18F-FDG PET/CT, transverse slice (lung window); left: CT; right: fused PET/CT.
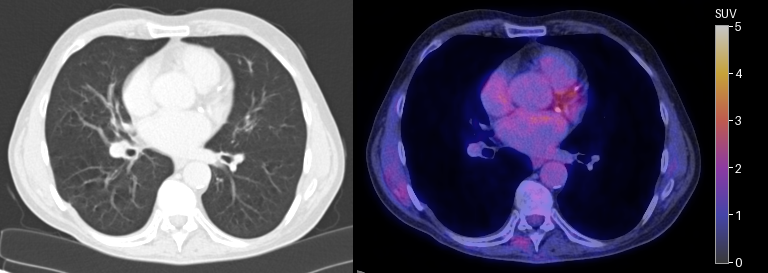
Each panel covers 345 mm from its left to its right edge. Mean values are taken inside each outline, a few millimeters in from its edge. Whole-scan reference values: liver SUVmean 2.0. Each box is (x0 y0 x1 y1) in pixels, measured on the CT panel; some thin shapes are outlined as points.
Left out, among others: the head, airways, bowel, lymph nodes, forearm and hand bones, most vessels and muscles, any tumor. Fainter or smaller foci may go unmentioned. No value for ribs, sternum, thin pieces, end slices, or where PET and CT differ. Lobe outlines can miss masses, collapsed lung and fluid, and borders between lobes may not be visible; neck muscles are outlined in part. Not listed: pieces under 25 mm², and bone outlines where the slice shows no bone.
Chest.
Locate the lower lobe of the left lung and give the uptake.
At (202 146 304 239) and (205 144 221 152); mean SUV 0.2, well below the liver.
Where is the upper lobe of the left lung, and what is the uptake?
At (182 35 306 154); mean SUV 0.2, well below the liver.
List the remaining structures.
Vertebrae (parts of two levels): (161 181 196 228) and (161 215 173 229) and (173 233 186 249)
Right ventricle: (176 47 220 88); mean SUV 1.3, below the liver
Sternum: (148 24 188 37)
Right paraspinal muscles: (147 237 175 254); mean SUV 1.6
Left paraspinal muscles: (184 235 221 254); mean SUV 0.8
Left ribs: (273 52 295 75) and (304 104 310 125) and (304 150 310 172) and (285 196 300 225) and outline 197,210 218,232 244,245 230,245 212,238 196,219
Right ribs: (62 41 83 63) and (40 96 47 117) and (42 143 47 165) and (51 186 64 209) and outline 157,211 161,219 153,237 146,242 111,245 94,236 114,240 138,236 149,227
Aorta: (151 72 193 106) and (184 161 210 188); mean SUV 1.5, below the liver
Lower lobe of the right lung: (50 147 173 236); mean SUV 0.3, well below the liver
Left atrium: (147 110 209 152); mean SUV 1.6, below the liver
Middle lobe of the right lung: (45 36 169 149); mean SUV 0.3, well below the liver
Right atrium: (124 63 152 114); mean SUV 1.7, similar to the liver
Upper lobe of the right lung: (116 36 156 45) and (48 144 64 157)